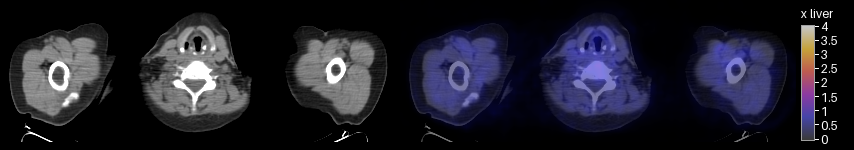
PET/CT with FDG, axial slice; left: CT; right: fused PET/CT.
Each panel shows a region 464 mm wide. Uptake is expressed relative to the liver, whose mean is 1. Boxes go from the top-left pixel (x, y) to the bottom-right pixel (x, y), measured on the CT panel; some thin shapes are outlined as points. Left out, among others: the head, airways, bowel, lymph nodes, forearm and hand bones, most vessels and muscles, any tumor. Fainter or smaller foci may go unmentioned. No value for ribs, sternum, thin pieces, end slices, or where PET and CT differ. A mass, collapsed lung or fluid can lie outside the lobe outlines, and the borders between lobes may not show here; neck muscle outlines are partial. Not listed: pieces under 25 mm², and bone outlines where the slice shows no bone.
The slice passes through the middle of the neck.
Left deep back muscles (part) (199, 92) to (221, 110): mean uptake 0.5 times the liver's. The right deep back muscles (part) are at (166, 90) to (187, 109), mean uptake 0.5 times the liver's. Left humerus, (326, 57) to (345, 82), mean uptake 0.5 times the liver's. The right humerus is at (49, 61) to (68, 90), mean uptake 0.4 times the liver's. Cervical vertebrae (parts of three levels) at (193, 62) to (201, 65) and (173, 64) to (216, 81) and (173, 80) to (185, 86) and (177, 82) to (214, 104).